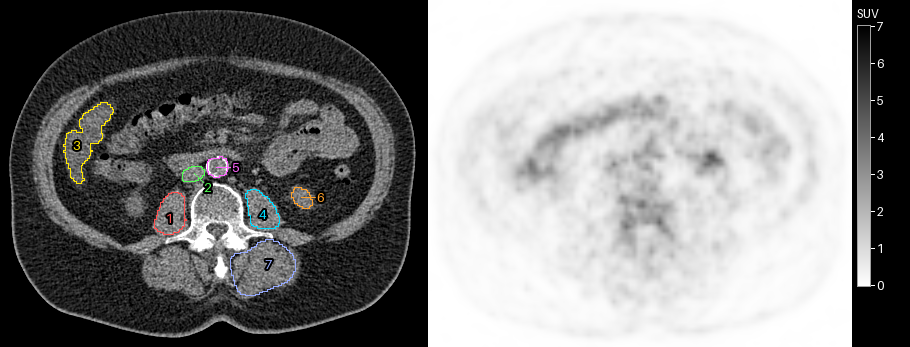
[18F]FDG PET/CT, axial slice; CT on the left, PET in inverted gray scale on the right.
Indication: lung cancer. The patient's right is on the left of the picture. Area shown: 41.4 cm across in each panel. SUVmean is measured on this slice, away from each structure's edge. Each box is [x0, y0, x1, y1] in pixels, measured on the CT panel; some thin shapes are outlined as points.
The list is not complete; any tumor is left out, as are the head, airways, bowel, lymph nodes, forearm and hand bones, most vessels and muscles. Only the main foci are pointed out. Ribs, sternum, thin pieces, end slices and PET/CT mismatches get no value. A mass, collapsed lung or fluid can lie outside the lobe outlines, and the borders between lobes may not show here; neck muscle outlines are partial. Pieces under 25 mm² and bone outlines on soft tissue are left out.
The slice passes through the abdomen.
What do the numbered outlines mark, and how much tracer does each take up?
1: right psoas muscle, mean SUV 0.7
2: IVC, mean SUV 1.6
3: liver
4: left psoas muscle, mean SUV 0.9
5: aorta, mean SUV 2.1
6: left kidney
7: left paraspinal muscles, mean SUV 0.7
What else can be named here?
Right kidney: [126, 196, 142, 215]
Right paraspinal muscles: [145, 246, 212, 295]; mean SUV 0.7
Vertebrae (parts of two levels): [167, 184, 272, 248] and [225, 238, 238, 248] and [199, 239, 212, 249] and [216, 258, 226, 275]; mean SUV 2.4
There is increased uptake outside the named organs at [279, 154, 288, 161] (SUV up to 4.8 here).